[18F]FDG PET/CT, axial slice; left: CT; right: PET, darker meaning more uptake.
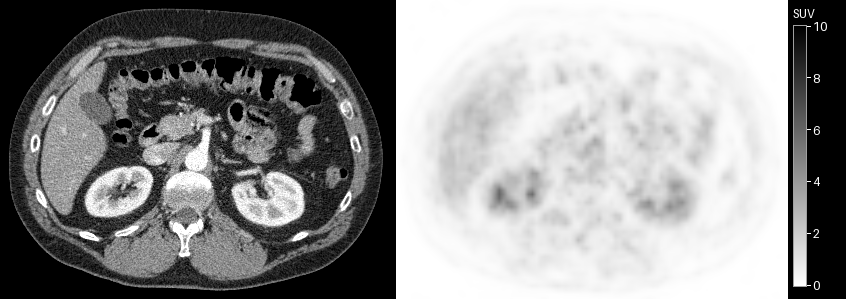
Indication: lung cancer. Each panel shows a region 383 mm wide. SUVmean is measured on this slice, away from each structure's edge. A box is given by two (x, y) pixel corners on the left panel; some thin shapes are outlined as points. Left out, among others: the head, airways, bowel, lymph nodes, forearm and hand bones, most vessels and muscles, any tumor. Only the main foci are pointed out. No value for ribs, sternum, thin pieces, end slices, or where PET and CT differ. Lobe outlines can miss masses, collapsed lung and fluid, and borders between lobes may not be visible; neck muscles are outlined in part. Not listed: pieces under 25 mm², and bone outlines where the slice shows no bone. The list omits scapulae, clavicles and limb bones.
Abdomen.
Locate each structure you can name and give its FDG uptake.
[{"structure": "left adrenal gland", "location": "(221, 155)-(240, 163)"}, {"structure": "gallbladder", "location": "(80, 93)-(111, 123)", "uptake": "SUVmean about 1.8"}, {"structure": "left kidney", "location": "(231, 172)-(303, 226)", "uptake": "SUVmean about 2.8"}, {"structure": "right kidney", "location": "(86, 167)-(153, 217)", "uptake": "SUVmean about 3.1"}, {"structure": "liver", "location": "(41, 61)-(106, 215)", "uptake": "SUVmean about 1.9"}, {"structure": "pancreas", "location": "(160, 109)-(205, 138)", "uptake": "SUVmean about 1.9"}, {"structure": "aorta", "location": "(184, 149)-(206, 171)", "uptake": "SUVmean about 2.0"}, {"structure": "inferior vena cava", "location": "(143, 142)-(174, 165)", "uptake": "SUVmean about 1.5"}, {"structure": "left deep back muscles", "location": "(192, 230)-(262, 275)", "uptake": "SUVmean about 0.9"}, {"structure": "right deep back muscles", "location": "(107, 229)-(177, 272)", "uptake": "SUVmean about 0.8"}, {"structure": "vertebrae (parts of two levels)", "location": "(167, 172)-(208, 185) and (172, 222)-(197, 255)"}, {"structure": "right ribs", "location": "(43, 96)-(54, 115) and (30, 136)-(39, 152) and (37, 190)-(46, 208) and (115, 226)-(139, 235) and (80, 232)-(99, 240)"}, {"structure": "left ribs", "location": "(341, 101)-(353, 118) and (351, 136)-(360, 152) and (340, 193)-(350, 211) and (292, 233)-(307, 240)"}]
On PET there is increased uptake at (98, 186)-(116, 207) and (131, 189)-(138, 198), in or next to the right kidney (highest among them: peak SUV 5.9 in this picture).